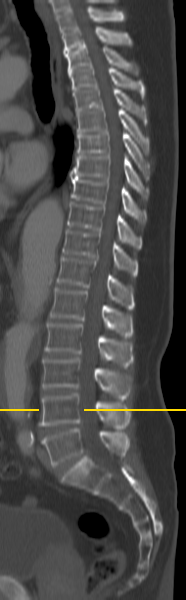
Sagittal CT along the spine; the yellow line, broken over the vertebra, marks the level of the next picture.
The line runs through the body of L4.
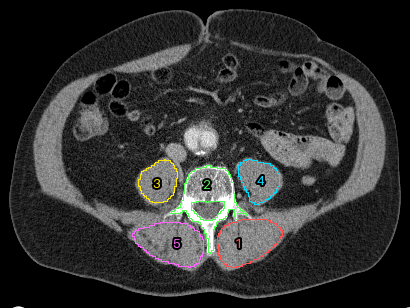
Axial CT, soft-tissue window.
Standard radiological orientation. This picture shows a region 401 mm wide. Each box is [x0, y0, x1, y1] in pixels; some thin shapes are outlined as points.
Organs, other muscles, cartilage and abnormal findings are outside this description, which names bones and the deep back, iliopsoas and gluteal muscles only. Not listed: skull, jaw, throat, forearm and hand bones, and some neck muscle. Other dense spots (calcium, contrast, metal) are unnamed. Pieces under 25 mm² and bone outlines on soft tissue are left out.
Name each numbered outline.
1: left deep back muscles
2: L4 vertebra
3: right psoas
4: left psoas
5: right deep back muscles